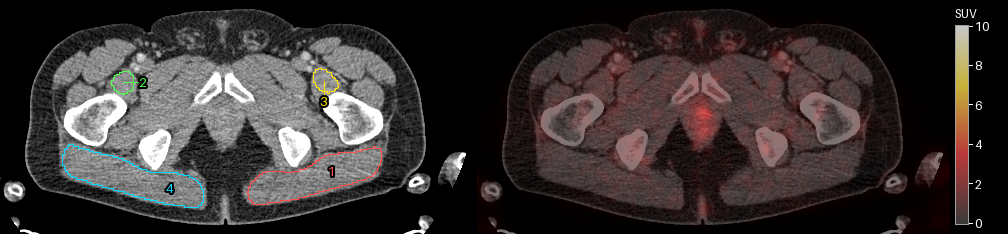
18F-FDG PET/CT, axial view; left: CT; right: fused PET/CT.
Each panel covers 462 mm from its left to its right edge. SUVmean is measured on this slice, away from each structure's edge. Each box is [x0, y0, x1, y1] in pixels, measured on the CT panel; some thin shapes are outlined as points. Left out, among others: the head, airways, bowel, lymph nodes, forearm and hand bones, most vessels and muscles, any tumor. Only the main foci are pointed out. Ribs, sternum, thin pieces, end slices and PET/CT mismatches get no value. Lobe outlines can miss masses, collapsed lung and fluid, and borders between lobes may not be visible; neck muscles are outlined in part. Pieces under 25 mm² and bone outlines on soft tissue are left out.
The slice passes through the pelvis.
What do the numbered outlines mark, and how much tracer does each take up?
1: left gluteus maximus, SUVmean 0.5
2: right iliopsoas, SUVmean 0.8
3: left iliopsoas, SUVmean 0.6
4: right gluteus maximus, SUVmean 0.5
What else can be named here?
Left ischium: [279, 128, 309, 165]; SUVmean 1.1
Left pubic bone: [225, 71, 254, 105]; SUVmean 1.2
Right ischium: [139, 129, 170, 168]; SUVmean 1.1
Right pubic bone: [191, 72, 220, 105]; SUVmean 1.1
Left femur: [323, 92, 382, 143]; SUVmean 0.5
Right femur: [64, 94, 126, 145]; SUVmean 0.5